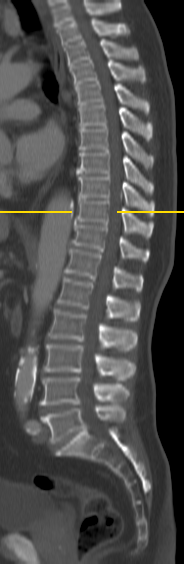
Sagittal CT along the spine; the yellow line, broken over the vertebra, marks the level of the next picture.
The line crosses the T10 vertebral body.
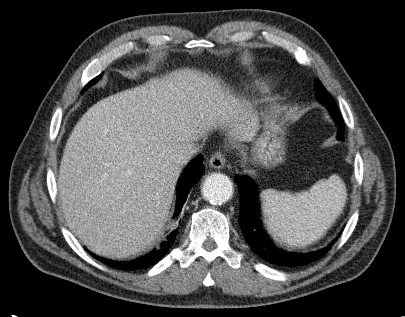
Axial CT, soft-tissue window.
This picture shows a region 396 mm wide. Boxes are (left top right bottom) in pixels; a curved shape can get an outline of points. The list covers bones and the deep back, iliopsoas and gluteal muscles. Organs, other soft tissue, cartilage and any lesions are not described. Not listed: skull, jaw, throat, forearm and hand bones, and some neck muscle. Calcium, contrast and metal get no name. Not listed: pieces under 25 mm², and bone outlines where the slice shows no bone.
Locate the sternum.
At (188 40 211 46).
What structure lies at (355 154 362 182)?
Left 8th rib.
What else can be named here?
Right 9th rib: (63 230 104 269)
Right 6th rib: (81 73 91 84)
Right 7th rib: (49 110 60 139)
Left 9th rib: (339 213 358 247)
Part of T9: (203 273 213 286)
Left 7th rib: (340 99 353 127)
Right 10th rib: (149 250 180 273)
Left deep back muscles: (214 262 267 293)
Right deep back muscles: (152 260 204 290)
Left 10th rib: (255 264 284 279)
T10 vertebra: (178 210 241 267)
Right 8th rib: (48 170 56 202)